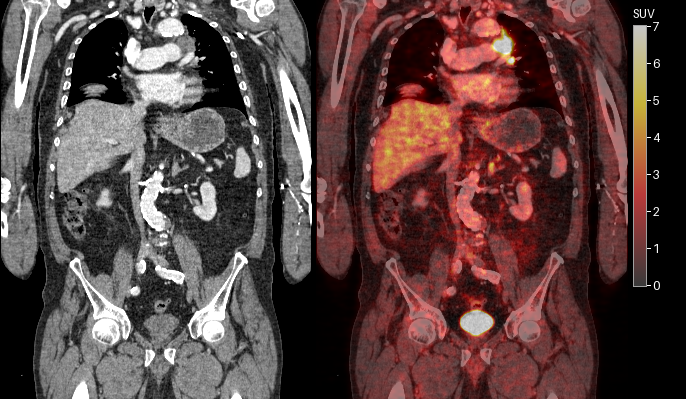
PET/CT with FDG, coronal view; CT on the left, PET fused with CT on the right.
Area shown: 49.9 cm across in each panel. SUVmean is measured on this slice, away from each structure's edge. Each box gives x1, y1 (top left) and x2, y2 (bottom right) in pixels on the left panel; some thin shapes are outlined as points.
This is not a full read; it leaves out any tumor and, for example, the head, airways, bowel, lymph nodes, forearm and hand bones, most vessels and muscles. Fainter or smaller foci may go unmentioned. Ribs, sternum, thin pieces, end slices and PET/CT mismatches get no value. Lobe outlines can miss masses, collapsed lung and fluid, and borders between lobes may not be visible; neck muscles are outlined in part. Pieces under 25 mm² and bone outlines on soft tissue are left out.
The plane lies in the middle of the trunk.
| Structure | Location | Uptake |
|---|---|---|
| left adrenal | x1=171 y1=160 x2=187 y2=175 | - |
| bladder | x1=144 y1=313 x2=178 y2=334 | peak above the display maximum of SUV 7 |
| left kidney | x1=193 y1=181 x2=215 y2=220 | mean SUV 2.3 |
| right kidney | x1=96 y1=189 x2=111 y2=205 | - |
| liver | x1=57 y1=99 x2=145 y2=192 | mean SUV 3.3 |
| lower lobe of the left lung | outline 205,98 243,104 246,114 239,108 223,105 207,105 188,110 | - |
| lower lobe of the right lung | x1=68 y1=79 x2=125 y2=104 | mean SUV 0.5 |
| middle lobe of the right lung | x1=71 y1=64 x2=119 y2=83 | mean SUV 0.8 |
| upper lobe of the left lung | x1=181 y1=14 x2=243 y2=103 | mean SUV 0.7 |
| upper lobe of the right lung | x1=74 y1=19 x2=126 y2=65 | mean SUV 0.6 |
| pancreas | x1=218 y1=162 x2=221 y2=166 | - |
| spleen | x1=233 y1=146 x2=249 y2=177 | - |
| stomach with its contents | x1=162 y1=108 x2=224 y2=152 | mean SUV 1.2 |
| left lobe of the thyroid | x1=155 y1=0 x2=164 y2=10 | - |
| right lobe of the thyroid | x1=133 y1=0 x2=142 y2=11 | - |
| heart muscle | x1=182 y1=77 x2=201 y2=103 | mean SUV 1.9 |
| left atrium | x1=138 y1=71 x2=184 y2=102 | mean SUV 2.8 |
| right atrium | x1=139 y1=98 x2=142 y2=100 | - |
| aorta | x1=141 y1=171 x2=164 y2=230 and x1=157 y1=18 x2=182 y2=33 | mean SUV 2.2 |
| left iliac artery | x1=155 y1=265 x2=182 y2=279 | mean SUV 2.0 |
| right iliac artery | x1=136 y1=261 x2=144 y2=273 and x1=131 y1=287 x2=139 y2=294 | mean SUV 2.1 |
| left common iliac vein | x1=149 y1=251 x2=168 y2=265 | - |
| left iliac vein | x1=185 y1=291 x2=191 y2=302 | - |
| right common iliac vein | x1=136 y1=246 x2=148 y2=260 | - |
| right iliac vein | x1=126 y1=285 x2=130 y2=296 | - |
| IVC | x1=127 y1=128 x2=143 y2=234 and x1=131 y1=100 x2=147 y2=122 and x1=141 y1=239 x2=145 y2=247 | mean SUV 2.2 |
| portal or splenic vein | x1=103 y1=139 x2=117 y2=143 and x1=205 y1=166 x2=212 y2=170 | - |
| pulmonary artery | x1=135 y1=42 x2=180 y2=68 | mean SUV 2.3 |
| left gluteus medius | x1=240 y1=266 x2=260 y2=319 | mean SUV 0.9 |
| right gluteus medius | x1=62 y1=276 x2=72 y2=317 | mean SUV 1.0 |
| left gluteus minimus | x1=230 y1=278 x2=243 y2=324 | mean SUV 0.9 |
| right gluteus minimus | x1=74 y1=278 x2=88 y2=322 | mean SUV 1.0 |
| left iliopsoas muscle | x1=176 y1=237 x2=232 y2=307 and x1=218 y1=331 x2=234 y2=361 | mean SUV 1.1 |
| right iliopsoas muscle | x1=83 y1=251 x2=132 y2=305 and x1=83 y1=343 x2=98 y2=364 | mean SUV 1.1 |
| left iliac bone and acetabulum | outline 236,252 243,255 246,258 246,262 243,263 231,281 223,318 209,320 204,325 203,333 192,337 188,334 188,323 194,313 206,306 230,277 | mean SUV 1.4 |
| left pubis | x1=164 y1=347 x2=174 y2=364 | mean SUV 1.5 |
| right iliac bone and acetabulum | outline 76,257 79,259 82,274 93,288 108,302 125,312 130,327 130,333 126,336 126,339 122,337 122,329 120,327 107,320 94,318 94,308 82,284 82,280 69,265 70,261 | mean SUV 1.6 |
| right pubis | x1=144 y1=349 x2=154 y2=365 | - |
| left femur | x1=202 y1=320 x2=223 y2=341 and x1=230 y1=391 x2=241 y2=398 | mean SUV 0.8 |
| right femur | x1=92 y1=318 x2=118 y2=343 and x1=72 y1=380 x2=88 y2=398 | mean SUV 1.1 |
| left humerus | outline 280,68 284,70 294,91 306,131 310,152 309,192 303,192 300,187 304,176 302,158 285,107 280,82 and x1=255 y1=0 x2=273 y2=17 | mean SUV 1.0 |
| right humerus | outline 21,0 49,0 50,4 37,26 25,90 22,101 16,108 16,68 26,19 and x1=1 y1=178 x2=9 y2=192 | mean SUV 0.7 |
| left scapula | x1=231 y1=0 x2=259 y2=22 | mean SUV 1.3 |
| right scapula | x1=57 y1=0 x2=69 y2=7 | - |
| right ribs | x1=105 y1=11 x2=117 y2=17 and x1=88 y1=23 x2=95 y2=28 and x1=75 y1=38 x2=81 y2=43 and x1=68 y1=53 x2=74 y2=58 and x1=65 y1=68 x2=71 y2=74 and x1=63 y1=81 x2=69 y2=89 and x1=61 y1=96 x2=67 y2=106 and x1=57 y1=116 x2=62 y2=125 and x1=54 y1=137 x2=58 y2=145 and x1=51 y1=164 x2=53 y2=170 and x1=49 y1=192 x2=52 y2=198 | - |
| left ribs | x1=188 y1=11 x2=201 y2=16 and x1=209 y1=21 x2=217 y2=26 and x1=222 y1=36 x2=229 y2=41 and x1=230 y1=51 x2=235 y2=56 and x1=233 y1=64 x2=239 y2=72 and x1=239 y1=81 x2=245 y2=89 and x1=244 y1=96 x2=248 y2=105 and x1=249 y1=115 x2=254 y2=125 and x1=253 y1=135 x2=258 y2=143 and x1=258 y1=160 x2=260 y2=167 and x1=257 y1=188 x2=260 y2=195 | - |
Focal uptake in the chest, left of the midline, next to the upper lobe of the left lung and the pulmonary artery, at x1=176 y1=29 x2=196 y2=55: peak above the display maximum of SUV 7. There is a focus of increased uptake in the chest, left of the midline, next to the upper lobe of the left lung (peak above the display maximum of SUV 7), at x1=191 y1=57 x2=198 y2=63.